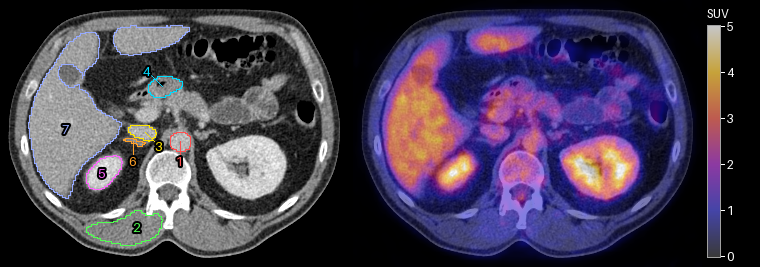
FDG PET/CT, transverse slice; left: CT; right: fused PET/CT.
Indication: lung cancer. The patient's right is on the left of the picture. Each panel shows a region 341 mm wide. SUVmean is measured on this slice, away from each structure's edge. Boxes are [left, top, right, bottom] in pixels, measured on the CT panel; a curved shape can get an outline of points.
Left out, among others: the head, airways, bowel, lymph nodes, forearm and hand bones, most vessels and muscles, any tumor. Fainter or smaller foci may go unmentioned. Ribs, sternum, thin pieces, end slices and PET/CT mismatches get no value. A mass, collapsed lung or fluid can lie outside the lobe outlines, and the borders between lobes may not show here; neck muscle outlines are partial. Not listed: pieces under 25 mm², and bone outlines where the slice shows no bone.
Abdomen.
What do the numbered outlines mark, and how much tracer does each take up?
1: aorta, SUVmean about 2.6
2: right deep back muscles, SUVmean about 0.8
3: inferior vena cava, SUVmean about 2.2
4: stomach, SUVmean about 1.7
5: right kidney, SUVmean about 4.0
6: right adrenal gland
7: liver, SUVmean about 2.9
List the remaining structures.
Left adrenal gland: [196, 130, 215, 140]
Gallbladder: [59, 65, 81, 86]; SUVmean about 2.8
Left kidney: [206, 136, 286, 198]; SUVmean about 3.4
Pancreas: [166, 89, 210, 118]; SUVmean about 1.9
Portal and splenic vein: [134, 107, 158, 121] and [200, 115, 209, 124]; SUVmean about 2.4
Left deep back muscles: [176, 207, 249, 246]; SUVmean about 0.7
Vertebrae (parts of two levels): [146, 152, 190, 214] and [154, 199, 184, 228]; SUVmean about 2.3
Right ribs: [26, 81, 35, 97] and [22, 136, 27, 154] and [46, 192, 61, 206] and [103, 209, 124, 217]
Left ribs: [313, 81, 322, 101] and [320, 142, 326, 161] and [279, 198, 296, 211] and [214, 210, 242, 218]
On PET there is increased uptake at [223, 159, 240, 181] and [263, 164, 271, 177], in or next to the left kidney (brightest of these: peak over SUV 5, where the scale ends). Increased uptake in or close to the right kidney lies at [96, 171, 103, 175]; peak over SUV 5, where the scale ends.